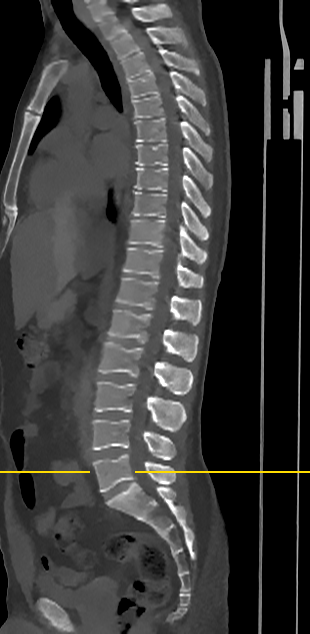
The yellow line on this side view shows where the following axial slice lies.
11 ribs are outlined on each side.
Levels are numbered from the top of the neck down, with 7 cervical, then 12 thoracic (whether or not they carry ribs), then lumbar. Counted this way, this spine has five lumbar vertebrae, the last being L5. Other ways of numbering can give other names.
The slice is at L5.
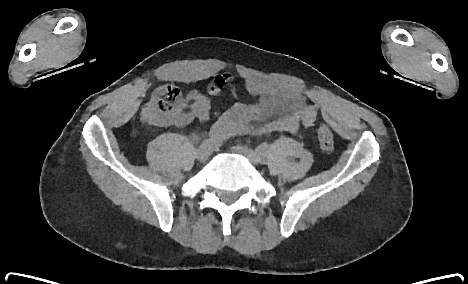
Axial CT, soft-tissue window.
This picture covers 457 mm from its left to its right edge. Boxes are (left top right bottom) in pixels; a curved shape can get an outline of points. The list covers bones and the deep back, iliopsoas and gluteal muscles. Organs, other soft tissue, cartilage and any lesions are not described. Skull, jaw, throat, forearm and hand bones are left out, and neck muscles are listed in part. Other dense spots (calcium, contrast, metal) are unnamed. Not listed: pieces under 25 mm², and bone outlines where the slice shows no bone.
| Structure | Location |
|---|---|
| L5 vertebra | (184 154 274 204) and outline 207,194 224,206 234,205 245,195 251,195 251,208 235,211 229,220 229,234 224,234 221,215 212,208 201,208 |
| left ilium | outline 365,129 369,129 377,139 380,146 378,158 343,184 313,199 301,211 292,233 282,236 279,225 288,200 295,192 317,188 343,171 |
| right ilium | outline 92,114 97,114 105,128 112,155 127,171 138,179 165,186 172,209 169,233 159,227 155,209 146,195 93,155 83,135 84,123 |
| sacrum | (279 197 284 204) |
| left deep back muscles | (234 215 277 253) |
| right deep back muscles | (175 207 220 250) |
| left gluteus medius | outline 371,167 370,182 353,199 317,222 300,226 301,215 312,203 |
| right gluteus medius | outline 84,152 130,184 150,203 153,222 141,219 107,196 87,171 |
| left psoas | (261 138 308 179) |
| left iliacus | outline 349,146 353,146 350,157 339,173 324,182 297,188 301,181 331,166 |
| right iliopsoas | (114 134 194 180) |